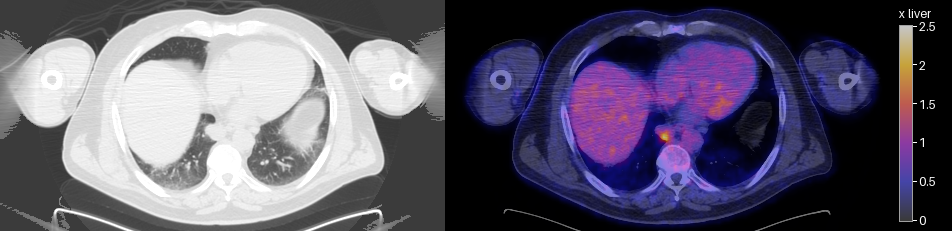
18F-FDG PET/CT, transverse slice (lung window); left: CT; right: fused PET/CT.
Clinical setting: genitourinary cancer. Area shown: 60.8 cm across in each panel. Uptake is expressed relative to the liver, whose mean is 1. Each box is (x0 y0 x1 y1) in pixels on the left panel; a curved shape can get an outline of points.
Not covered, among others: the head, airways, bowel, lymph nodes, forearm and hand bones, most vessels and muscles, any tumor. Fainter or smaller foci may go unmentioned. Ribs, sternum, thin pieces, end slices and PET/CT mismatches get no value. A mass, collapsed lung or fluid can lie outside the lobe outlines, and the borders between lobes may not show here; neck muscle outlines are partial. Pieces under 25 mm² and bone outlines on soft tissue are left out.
Level of the lung bases and upper abdomen.
Liver (122 62 199 162): mean uptake on this slice 1.0 times the whole liver's mean. The lower lobe of the left lung is at (246 104 328 185), about 0.2 x liver. The lower lobe of the right lung is at outline 201,113 209,113 214,118 213,122 204,127 204,133 214,141 206,158 206,174 199,183 184,189 169,189 158,185 138,166 131,150 143,161 155,167 163,167 174,162 186,151, about 0.4 x liver. The middle lobe of the right lung is at (128 37 208 73), about 0.1 x liver. Upper lobe of the left lung outline 313,61 321,71 327,103 323,104 319,100 306,100 290,109 311,85 314,73: about 0.2 x liver. Heart muscle, outline 284,48 294,49 303,55 306,63 305,82 298,96 282,113 271,118 260,118 256,114 278,106 293,90 301,74 300,59 292,53 285,53 275,59 265,74 248,88 244,96 241,93 241,83 271,54, about 0.9 x liver. Left atrium (229 99 255 120): about 0.8 x liver. Right atrium, (206 68 237 104), about 0.8 x liver. The left ventricle is at (245 54 300 113), about 1.0 x liver. Right ventricle (220 41 283 83): about 0.8 x liver. Aorta (232 129 253 150): about 0.9 x liver. IVC at (209 99 215 104). Left paraspinal muscles, (232 187 266 203), about 0.4 x liver. Right paraspinal muscles (188 188 224 206): about 0.4 x liver. Left humerus, (389 73 410 90), about 0.3 x liver. Right humerus, (41 70 62 89), about 0.3 x liver. Sternum at (213 25 236 34). Vertebrae (parts of two levels) (212 144 240 183) and (218 184 236 193): about 0.8 x liver. Right ribs at outline 137,48 138,52 135,58 124,74 121,75 124,62 and (112 106 124 152) and (193 171 214 192) and outline 136,172 154,183 169,196 161,196 153,192 139,180. Left ribs: (306 43 324 68) and (330 92 336 125) and outline 326,148 328,148 328,151 321,166 304,184 296,187 304,180 320,154 and outline 242,169 252,180 269,190 259,190 251,187 240,176 240,171.
A focus of increased uptake lies in the chest, right of the midline, next to the lower lobe of the right lung, at (211 133 218 142); up to 2.3 x liver.